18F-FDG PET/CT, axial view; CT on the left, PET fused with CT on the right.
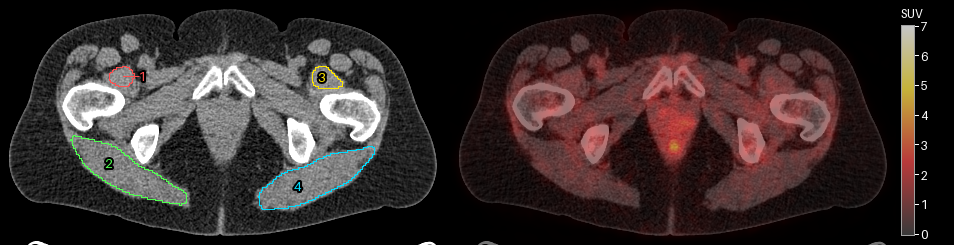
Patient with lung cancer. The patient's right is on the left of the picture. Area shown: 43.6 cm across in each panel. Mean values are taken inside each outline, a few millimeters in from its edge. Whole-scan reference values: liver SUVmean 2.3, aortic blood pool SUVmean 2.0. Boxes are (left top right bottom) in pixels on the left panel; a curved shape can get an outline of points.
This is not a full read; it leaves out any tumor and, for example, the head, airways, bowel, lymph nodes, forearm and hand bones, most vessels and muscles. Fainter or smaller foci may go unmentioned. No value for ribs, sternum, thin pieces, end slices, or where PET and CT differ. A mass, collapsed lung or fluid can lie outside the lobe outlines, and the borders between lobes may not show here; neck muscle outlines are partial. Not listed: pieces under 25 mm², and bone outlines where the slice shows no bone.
Pelvic level.
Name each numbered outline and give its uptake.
1: right iliopsoas, SUVmean 1.1
2: right gluteus maximus, SUVmean 0.8
3: left iliopsoas, SUVmean 1.0
4: left gluteus maximus, SUVmean 0.7
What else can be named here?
Left ischium: (287 118 314 163); SUVmean 1.5
Left pubic bone: (224 63 254 97); SUVmean 1.4
Right ischium: (132 124 158 163); SUVmean 1.5
Right pubic bone: (192 66 221 100); SUVmean 1.4
Left femur: (319 93 380 140); SUVmean 0.9
Right femur: (62 82 124 130); SUVmean 0.9